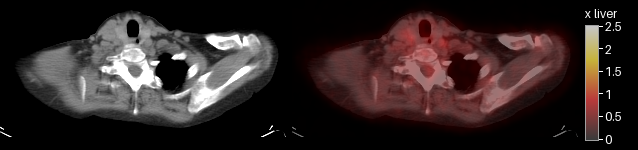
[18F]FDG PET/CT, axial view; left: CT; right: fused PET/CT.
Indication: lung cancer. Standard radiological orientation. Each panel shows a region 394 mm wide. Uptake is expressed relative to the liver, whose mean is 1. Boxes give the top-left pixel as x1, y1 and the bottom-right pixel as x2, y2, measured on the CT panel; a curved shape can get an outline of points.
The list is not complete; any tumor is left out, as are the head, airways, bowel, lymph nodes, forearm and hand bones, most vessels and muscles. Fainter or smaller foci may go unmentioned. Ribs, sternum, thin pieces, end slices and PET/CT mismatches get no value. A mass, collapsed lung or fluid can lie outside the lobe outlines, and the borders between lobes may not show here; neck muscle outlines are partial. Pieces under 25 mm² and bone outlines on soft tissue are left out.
Lower neck and top of the chest.
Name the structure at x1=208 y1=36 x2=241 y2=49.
Left clavicle, mean uptake 0.3 times the liver's.
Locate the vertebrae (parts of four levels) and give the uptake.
At x1=126 y1=44 x2=132 y2=47 and x1=107 y1=48 x2=144 y2=62 and outline 142,61 145,61 152,69 152,73 144,77 144,82 135,92 119,74 108,73 109,67 117,62 125,66 132,77 137,78 143,71 138,64 and x1=144 y1=75 x2=158 y2=87 and x1=134 y1=107 x2=136 y2=113; mean uptake 0.5 times the liver's.
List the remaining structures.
Right thyroid lobe: x1=116 y1=25 x2=126 y2=41
Left ribs: x1=172 y1=54 x2=184 y2=60 and x1=150 y1=61 x2=158 y2=64 and x1=187 y1=65 x2=196 y2=77 and x1=155 y1=75 x2=160 y2=81 and x1=167 y1=90 x2=187 y2=98
Right rib: x1=100 y1=66 x2=110 y2=71
Left upper lobe: x1=157 y1=55 x2=187 y2=88
Left thyroid lobe: x1=140 y1=25 x2=149 y2=42
Left deep back muscles: x1=140 y1=87 x2=158 y2=108; mean uptake 0.4 times the liver's
Right deep back muscles: x1=112 y1=79 x2=130 y2=104; mean uptake 0.3 times the liver's
Left scapula: outline 249,65 255,66 227,85 213,102 195,111 192,110 193,96 199,87 197,81 201,77 208,74 209,88 213,89 224,84 239,69 and x1=242 y1=37 x2=261 y2=56; mean uptake 0.4 times the liver's